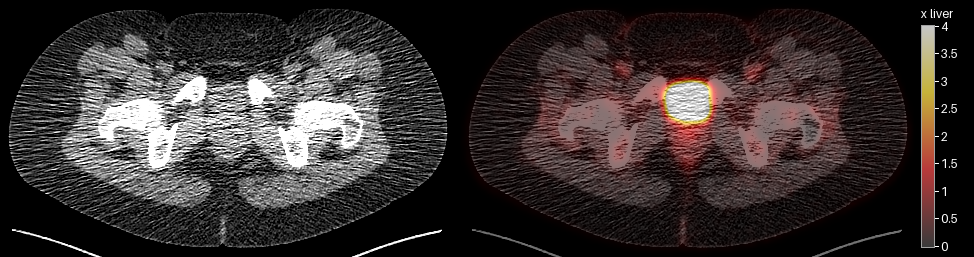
18F-FDG PET/CT, transverse slice; left: CT; right: fused PET/CT.
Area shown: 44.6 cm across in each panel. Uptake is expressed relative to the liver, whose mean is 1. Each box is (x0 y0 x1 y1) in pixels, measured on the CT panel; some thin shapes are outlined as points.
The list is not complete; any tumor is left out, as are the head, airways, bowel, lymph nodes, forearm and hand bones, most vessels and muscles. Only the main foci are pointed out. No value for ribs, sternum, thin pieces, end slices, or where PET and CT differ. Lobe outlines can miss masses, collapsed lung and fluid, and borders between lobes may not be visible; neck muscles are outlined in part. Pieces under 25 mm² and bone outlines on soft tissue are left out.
The slice passes through the pelvis.
Structures:
- Urinary bladder: (209 83 245 106); peak above 4 times the liver's mean, the top of the scale
- Right femoral artery: (157 61 164 68)
- Left femoral vein: (285 67 291 74)
- Right femoral vein: (162 64 171 74)
- Left gluteus maximus: outline 372,136 378,136 382,143 378,162 318,197 268,208 254,206 246,197 245,187 251,181 301,175 323,164 341,161 358,152; mean uptake 0.2 times the liver's
- Right gluteus maximus: outline 82,132 95,149 117,161 155,175 176,176 202,184 204,197 191,205 175,205 148,199 100,179 74,163 69,155 69,143; mean uptake 0.2 times the liver's
- Right gluteus medius: (83 99 99 135); mean uptake 0.4 times the liver's
- Left iliopsoas: (305 69 335 95); mean uptake 0.2 times the liver's
- Right iliopsoas: (128 66 153 89); mean uptake 0.2 times the liver's
- Left acetabulum and ischium: (279 126 310 168); mean uptake 0.5 times the liver's
- Left superior pubic ramus: (248 78 273 105)
- Right acetabulum and ischium: (146 124 176 168); mean uptake 0.5 times the liver's
- Right superior pubic ramus: (171 76 207 105); mean uptake 0.7 times the liver's
- Left femur: (293 100 362 147); mean uptake 0.3 times the liver's
- Right femur: (98 97 162 143); mean uptake 0.3 times the liver's
On PET there is increased uptake at (202 80 252 124), in or next to the urinary bladder (peak above 4 times the liver's mean, the top of the scale). The bladder's uptake reaches beyond its CT outline.